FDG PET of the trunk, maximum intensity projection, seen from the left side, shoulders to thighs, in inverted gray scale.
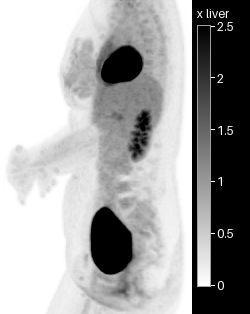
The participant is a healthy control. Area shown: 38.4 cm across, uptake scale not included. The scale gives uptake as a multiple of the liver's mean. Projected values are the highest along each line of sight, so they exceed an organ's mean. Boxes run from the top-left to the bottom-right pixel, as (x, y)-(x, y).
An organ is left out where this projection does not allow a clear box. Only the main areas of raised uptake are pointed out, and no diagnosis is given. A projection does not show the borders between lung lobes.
From top to bottom:
Heart: (95, 36)-(143, 89); peak above 2.5 times the liver's mean, the top of the scale
Liver: (90, 64)-(162, 148); projected value about 1.1 x the liver's mean
Urinary bladder: (90, 233)-(133, 275); peak above 2.5 times the liver's mean, the top of the scale
Kidney region: (123, 106)-(154, 165); peak above 2.5 times the liver's mean, the top of the scale
There is also increased uptake at (90, 206)-(132, 240) on this projection (peak above 2.5 times the liver's mean, the top of the scale).